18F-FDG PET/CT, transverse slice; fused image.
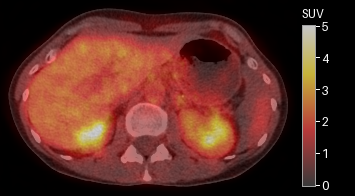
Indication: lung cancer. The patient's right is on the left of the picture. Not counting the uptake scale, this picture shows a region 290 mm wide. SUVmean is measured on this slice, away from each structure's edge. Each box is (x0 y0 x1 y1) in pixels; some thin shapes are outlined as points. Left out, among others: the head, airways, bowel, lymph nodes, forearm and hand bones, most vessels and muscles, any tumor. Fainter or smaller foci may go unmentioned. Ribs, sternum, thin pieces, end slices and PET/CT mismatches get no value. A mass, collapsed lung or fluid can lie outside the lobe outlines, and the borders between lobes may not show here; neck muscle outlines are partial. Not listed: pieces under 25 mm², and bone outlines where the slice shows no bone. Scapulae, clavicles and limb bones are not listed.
Abdominal level.
Left kidney, (182 109 232 154), SUVmean about 3.1. The right kidney is at (95 128 111 145). The liver is at (29 29 194 148), SUVmean about 2.2. The spleen is at (238 69 269 150). The stomach is at (173 38 240 103), SUVmean about 0.9. Aorta (144 81 165 102): SUVmean about 1.8. Inferior vena cava, (112 84 135 105), SUVmean about 2.0. The left deep back muscles are at (155 155 217 182), SUVmean about 0.8. The right deep back muscles are at (79 157 140 182), SUVmean about 0.8. The left psoas is at (170 115 178 140). Right psoas at (115 120 123 144). The vertebrae (parts of two levels) are at (125 103 167 136) and (157 143 170 159) and (120 145 135 162) and (151 153 162 161) and (130 154 141 162) and (143 171 149 181), SUVmean about 1.4. Right ribs: (45 51 54 62) and (30 64 37 73) and (22 89 28 99) and (32 129 38 142) and (61 155 71 159). The left ribs are at (249 58 257 68) and (264 74 269 82) and (272 98 275 110) and (258 134 266 145).
Increased uptake in or close to the left kidney lies at (205 135 214 143) and (216 129 220 134); brightest of these: peak SUV 4.6 in this picture. On PET there is increased uptake at (80 124 102 141), in or next to the right kidney (peak over SUV 5, where the scale ends).